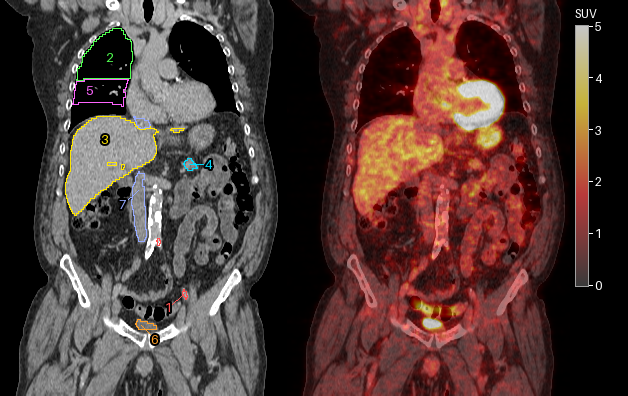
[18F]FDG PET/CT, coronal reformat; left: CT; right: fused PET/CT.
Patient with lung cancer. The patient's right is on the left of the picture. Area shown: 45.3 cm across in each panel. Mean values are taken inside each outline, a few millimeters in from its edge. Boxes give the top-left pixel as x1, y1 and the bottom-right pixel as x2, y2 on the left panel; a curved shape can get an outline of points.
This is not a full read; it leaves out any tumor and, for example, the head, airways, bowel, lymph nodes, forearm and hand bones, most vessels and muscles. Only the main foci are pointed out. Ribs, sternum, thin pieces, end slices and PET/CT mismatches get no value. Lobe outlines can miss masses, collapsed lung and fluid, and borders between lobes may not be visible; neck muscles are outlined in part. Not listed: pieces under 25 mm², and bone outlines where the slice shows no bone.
The plane lies in the middle of the trunk.
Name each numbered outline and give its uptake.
1: left iliac or femoral artery
2: right upper lobe, SUVmean about 0.5
3: liver, SUVmean about 2.5
4: pancreas, SUVmean about 2.3
5: right middle lobe, SUVmean about 0.7
6: urinary bladder, peak over SUV 5, where the scale ends
7: inferior vena cava, SUVmean about 1.4
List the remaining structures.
Gallbladder: x1=119 y1=178 x2=123 y2=183
Left lower lobe: x1=216 y1=94 x2=238 y2=113
Right lower lobe: x1=69 y1=103 x2=125 y2=130; SUVmean about 0.5
Left upper lobe: x1=169 y1=21 x2=231 y2=102; SUVmean about 0.6
Stomach: x1=187 y1=124 x2=214 y2=149 and x1=170 y1=137 x2=178 y2=144; SUVmean about 3.6
Left thyroid lobe: x1=151 y1=0 x2=164 y2=23; SUVmean about 2.1
Right thyroid lobe: x1=131 y1=0 x2=144 y2=23; SUVmean about 1.8
Myocardium: outline 185,79 193,79 206,84 215,104 213,110 198,121 175,123 167,119 164,109 173,116 187,118 201,113 207,106 206,94 197,85 185,85 179,89 171,87 174,83; over SUV 5, where the scale ends
Right atrium: x1=126 y1=86 x2=159 y2=119; SUVmean about 1.9
Left ventricle: x1=161 y1=86 x2=206 y2=117; SUVmean about 4.5
Aorta: x1=138 y1=39 x2=167 y2=97 and x1=148 y1=190 x2=161 y2=237; SUVmean about 1.9
Right common iliac artery: x1=145 y1=238 x2=155 y2=258
Right iliac artery: x1=112 y1=283 x2=120 y2=299
Left external iliac or femoral vein: x1=177 y1=306 x2=184 y2=322
Right external iliac or femoral vein: x1=112 y1=298 x2=120 y2=314; SUVmean about 1.2
Portal and splenic vein: x1=180 y1=167 x2=184 y2=172 and x1=108 y1=163 x2=115 y2=164
Pulmonary artery: x1=157 y1=58 x2=176 y2=78; SUVmean about 1.9
Left gluteus minimus: x1=229 y1=287 x2=236 y2=299 and x1=226 y1=306 x2=228 y2=312
Right gluteus minimus: x1=63 y1=276 x2=70 y2=297
Left iliopsoas: x1=187 y1=274 x2=227 y2=357; SUVmean about 0.9
Right iliopsoas: x1=76 y1=267 x2=109 y2=320 and x1=73 y1=325 x2=90 y2=348; SUVmean about 0.8
Left pubic bone: x1=148 y1=323 x2=186 y2=348; SUVmean about 1.6
Left ilium: outline 234,268 239,272 239,281 231,287 227,296 219,302 217,311 214,314 210,314 212,304 226,286; SUVmean about 1.2
Right ilium: outline 65,253 67,253 76,277 83,287 89,302 88,307 82,307 79,303 77,291 60,264; SUVmean about 1.1
Right pubic bone: outline 104,317 107,317 112,323 118,323 121,319 128,327 133,328 140,334 144,334 142,346 138,346 130,337 122,335 113,327 105,324; SUVmean about 1.3
Left clavicle: x1=176 y1=0 x2=184 y2=3
Right clavicle: x1=106 y1=0 x2=118 y2=10; SUVmean about 0.7
Right ribs: x1=106 y1=23 x2=118 y2=29 and x1=89 y1=36 x2=95 y2=42 and x1=77 y1=49 x2=83 y2=57 and x1=72 y1=64 x2=76 y2=72 and x1=69 y1=83 x2=74 y2=91 and x1=66 y1=99 x2=71 y2=110 and x1=65 y1=120 x2=69 y2=130 and x1=60 y1=143 x2=64 y2=153 and x1=59 y1=165 x2=62 y2=174
Left ribs: x1=180 y1=15 x2=195 y2=22 and x1=204 y1=24 x2=212 y2=31 and x1=217 y1=36 x2=222 y2=40 and x1=223 y1=47 x2=229 y2=55 and x1=228 y1=66 x2=233 y2=74 and x1=232 y1=83 x2=236 y2=91 and x1=235 y1=101 x2=242 y2=112 and x1=245 y1=126 x2=248 y2=134 and x1=249 y1=146 x2=253 y2=157 and x1=255 y1=176 x2=257 y2=181
There is a focus of increased uptake in the lower neck, near the midline, next to the left thyroid lobe (peak SUV 4.1 in this picture), at x1=154 y1=0 x2=158 y2=5.
Further areas of uptake in the abdomen or pelvis: x1=131 y1=304 x2=142 y2=311; peak SUV 4.4 in this picture.